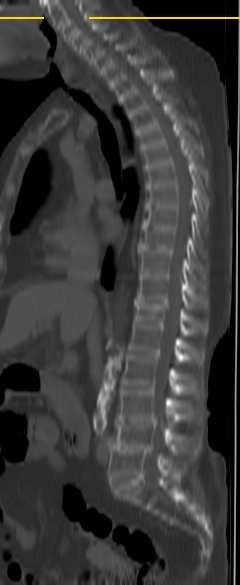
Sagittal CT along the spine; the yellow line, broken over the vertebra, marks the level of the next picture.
The line runs through the body of C2.
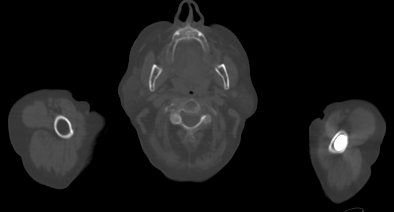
Axial CT, bone window.
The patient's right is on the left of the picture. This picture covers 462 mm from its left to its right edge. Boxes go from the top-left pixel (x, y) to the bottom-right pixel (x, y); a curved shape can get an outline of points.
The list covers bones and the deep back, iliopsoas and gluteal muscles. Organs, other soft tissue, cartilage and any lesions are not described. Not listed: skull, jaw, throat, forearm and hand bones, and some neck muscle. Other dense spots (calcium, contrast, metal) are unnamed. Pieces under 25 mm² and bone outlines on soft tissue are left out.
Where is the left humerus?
At (328, 131) to (348, 152).
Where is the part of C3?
Outline (203, 115) (208, 115) (210, 121) (208, 123) (201, 122) (193, 133) (193, 141) (189, 140) (186, 137) (186, 127) (195, 126) and (170, 116) to (180, 124).
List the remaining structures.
Right humerus: (54, 115) to (73, 138)
C2 vertebra: (165, 99) to (199, 116) and (178, 119) to (185, 128) and (210, 108) to (215, 113)